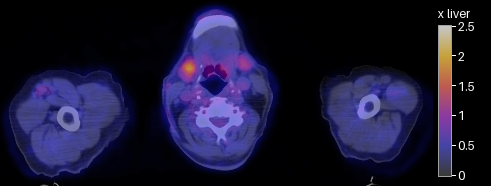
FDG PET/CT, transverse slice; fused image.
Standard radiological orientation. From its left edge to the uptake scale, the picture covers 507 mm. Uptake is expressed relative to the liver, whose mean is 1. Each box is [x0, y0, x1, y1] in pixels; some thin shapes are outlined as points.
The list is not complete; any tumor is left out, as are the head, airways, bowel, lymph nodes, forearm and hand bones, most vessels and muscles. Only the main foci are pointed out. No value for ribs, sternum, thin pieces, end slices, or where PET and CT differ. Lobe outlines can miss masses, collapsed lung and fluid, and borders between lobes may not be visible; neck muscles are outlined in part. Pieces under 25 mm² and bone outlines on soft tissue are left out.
Level of the middle cervical spine.
Anatomy and uptake:
- Left humerus: [358, 94, 380, 118]; mean uptake 0.4 times the liver's
- Right humerus: [57, 106, 78, 130]; mean uptake 0.3 times the liver's
- Cervical vertebra: [196, 100, 243, 143]; mean uptake 0.5 times the liver's
A focus of increased uptake lies at the level of the middle of the neck, right of the midline, in front of the spine, at [183, 62, 194, 73]; peak uptake 1.9 times the liver's mean.